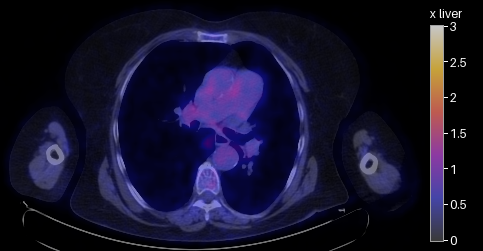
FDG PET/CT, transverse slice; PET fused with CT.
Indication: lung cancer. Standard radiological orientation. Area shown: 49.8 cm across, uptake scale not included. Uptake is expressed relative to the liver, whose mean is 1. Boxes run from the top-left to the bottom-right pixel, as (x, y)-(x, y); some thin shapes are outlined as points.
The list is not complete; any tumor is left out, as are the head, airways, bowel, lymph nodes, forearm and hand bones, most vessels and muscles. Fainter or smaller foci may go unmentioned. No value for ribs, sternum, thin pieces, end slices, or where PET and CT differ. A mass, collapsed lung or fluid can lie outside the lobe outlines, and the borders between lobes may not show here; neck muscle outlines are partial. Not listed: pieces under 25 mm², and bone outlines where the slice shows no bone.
The slice passes through the chest.
Structures:
- Left lower lobe: (221, 148)-(291, 212); mean uptake 0.3 times the liver's
- Right lower lobe: (126, 130)-(208, 210); mean uptake 0.2 times the liver's
- Left upper lobe: (232, 41)-(298, 161); mean uptake 0.2 times the liver's
- Right upper lobe: (118, 41)-(229, 163); mean uptake 0.2 times the liver's
- Aorta: (204, 68)-(230, 94) and (212, 145)-(238, 170); mean uptake 0.8 times the liver's
- Pulmonary artery: (190, 71)-(261, 121) and (248, 141)-(259, 154); mean uptake 0.8 times the liver's
- Left deep back muscles: (211, 209)-(234, 222)
- Right deep back muscles: (180, 208)-(202, 223); mean uptake 0.5 times the liver's
- Left humerus: (360, 153)-(376, 173); mean uptake 0.2 times the liver's
- Right humerus: (47, 145)-(63, 164); mean uptake 0.2 times the liver's
- Sternum: (198, 32)-(226, 42)
- Vertebra: (196, 164)-(219, 194) and (193, 201)-(220, 211); mean uptake 0.7 times the liver's
- Right ribs: (121, 66)-(136, 96) and (113, 122)-(117, 142) and (117, 155)-(125, 172) and (128, 185)-(148, 208)
- Left ribs: (277, 60)-(292, 83) and (298, 105)-(302, 120) and (297, 137)-(303, 154) and (286, 167)-(295, 188) and (252, 215)-(261, 217)